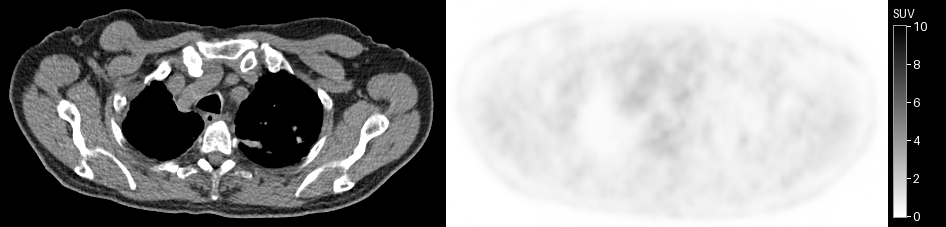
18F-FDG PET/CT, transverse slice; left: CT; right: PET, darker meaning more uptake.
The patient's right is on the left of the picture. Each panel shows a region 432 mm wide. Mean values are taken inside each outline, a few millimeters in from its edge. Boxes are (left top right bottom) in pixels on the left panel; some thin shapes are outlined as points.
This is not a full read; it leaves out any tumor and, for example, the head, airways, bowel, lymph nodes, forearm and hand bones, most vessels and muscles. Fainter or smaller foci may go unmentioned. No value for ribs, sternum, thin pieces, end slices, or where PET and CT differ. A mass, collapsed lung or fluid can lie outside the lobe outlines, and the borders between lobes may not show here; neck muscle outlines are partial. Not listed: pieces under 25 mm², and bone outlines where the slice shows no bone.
The slice passes through the chest.
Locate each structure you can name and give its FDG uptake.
Outlined structures:
- Left lower lobe: (244 150 298 166)
- Left upper lobe: (236 71 321 156); SUVmean about 0.6
- Right upper lobe: (124 82 203 159); SUVmean about 0.3
- Left deep back muscles: (221 171 254 193); SUVmean about 1.0
- Right deep back muscles: (176 171 211 195); SUVmean about 0.9
- Left clavicle: (240 51 258 71); SUVmean about 1.4
- Right clavicle: (181 46 202 75); SUVmean about 1.5
- Left scapula: outline 376,112 387,119 388,125 366,143 363,155 345,170 352,186 334,190 334,180 340,174 340,169 335,166 321,171 297,193 305,178 317,167 352,153 364,123; SUVmean about 1.0
- Right scapula: outline 63,100 73,103 78,110 87,147 90,150 102,148 110,153 127,170 133,187 113,158 100,151 86,161 92,177 76,172 81,155 73,143 72,126 58,113 57,107; SUVmean about 1.0
- Sternum: (196 39 253 58)
- Vertebrae (parts of two levels): (202 127 231 153) and (199 159 209 166) and (222 160 231 166) and (198 162 211 169) and (212 162 234 198) and (178 167 195 176) and (241 171 249 175); SUVmean about 1.9
- Right ribs: (144 62 169 82) and (115 96 124 110) and (112 122 123 146) and (157 164 180 171)
- Left ribs: (271 50 292 73) and (318 90 331 109) and (302 139 323 166)